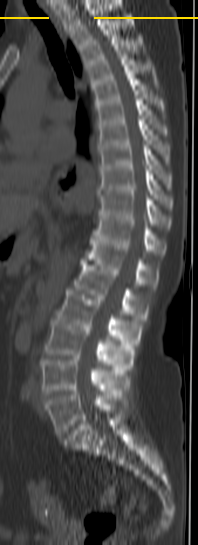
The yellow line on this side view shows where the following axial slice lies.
The line runs through the body of T1.
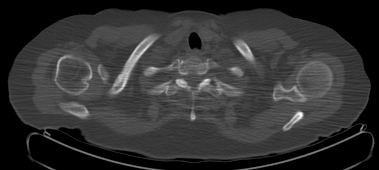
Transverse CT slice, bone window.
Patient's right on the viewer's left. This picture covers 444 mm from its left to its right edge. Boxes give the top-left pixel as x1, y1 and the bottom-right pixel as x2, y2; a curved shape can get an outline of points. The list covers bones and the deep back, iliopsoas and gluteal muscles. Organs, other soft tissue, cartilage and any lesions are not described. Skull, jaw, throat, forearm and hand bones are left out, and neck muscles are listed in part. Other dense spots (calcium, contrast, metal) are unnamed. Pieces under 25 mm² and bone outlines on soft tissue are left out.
[{"structure": "T1 vertebra", "location": "x1=178 y1=59 x2=207 y2=74"}, {"structure": "part of T2", "location": "x1=201 y1=79 x2=220 y2=96 and x1=166 y1=85 x2=177 y2=94 and x1=190 y1=107 x2=195 y2=119 and x1=176 y1=79 x2=185 y2=84"}, {"structure": "left 1st rib", "location": "x1=228 y1=67 x2=242 y2=76 and x1=208 y1=59 x2=217 y2=67"}, {"structure": "left 2nd rib", "location": "x1=212 y1=77 x2=240 y2=95"}, {"structure": "right 1st rib", "location": "x1=144 y1=59 x2=180 y2=75"}, {"structure": "right 2nd rib", "location": "x1=149 y1=82 x2=170 y2=94"}, {"structure": "left clavicle", "location": "x1=236 y1=41 x2=255 y2=64"}, {"structure": "right clavicle", "location": "outline 149,36 155,38 138,58 123,88 113,96 106,94 133,51"}, {"structure": "left humerus", "location": "x1=296 y1=60 x2=332 y2=99"}, {"structure": "right humerus", "location": "x1=55 y1=55 x2=92 y2=94"}, {"structure": "left scapula", "location": "x1=273 y1=83 x2=306 y2=101 and x1=284 y1=111 x2=304 y2=129"}, {"structure": "right scapula", "location": "x1=60 y1=101 x2=87 y2=117 and x1=98 y1=67 x2=107 y2=79 and x1=85 y1=89 x2=92 y2=95"}, {"structure": "left deep back muscles", "location": "x1=198 y1=94 x2=218 y2=116"}, {"structure": "right deep back muscles", "location": "x1=167 y1=92 x2=188 y2=113"}]